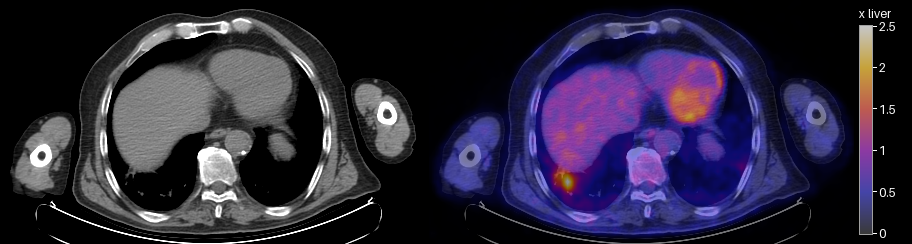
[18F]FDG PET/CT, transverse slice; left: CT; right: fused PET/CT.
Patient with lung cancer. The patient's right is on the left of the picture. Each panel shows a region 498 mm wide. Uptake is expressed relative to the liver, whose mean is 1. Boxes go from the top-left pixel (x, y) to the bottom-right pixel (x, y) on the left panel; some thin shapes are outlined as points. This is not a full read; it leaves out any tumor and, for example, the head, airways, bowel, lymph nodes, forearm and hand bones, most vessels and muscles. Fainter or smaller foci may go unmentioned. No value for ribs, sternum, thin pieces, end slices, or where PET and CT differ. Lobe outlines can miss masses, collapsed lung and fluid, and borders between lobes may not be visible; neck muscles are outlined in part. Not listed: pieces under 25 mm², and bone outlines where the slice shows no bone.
Lower chest and upper abdomen.
Structures:
- Liver: (112, 66) to (212, 169); mean uptake on this slice 0.9 times the whole liver's mean
- Left lower lobe: (240, 119) to (321, 205); mean uptake 0.4 times the liver's
- Right lower lobe: outline (108, 124) (112, 145) (122, 164) (119, 175) (123, 188) (131, 191) (138, 201) (151, 191) (154, 175) (160, 173) (176, 147) (190, 135) (203, 134) (202, 145) (195, 157) (196, 167) (191, 191) (178, 205) (169, 209) (147, 208) (136, 203) (124, 191) (110, 160) and (108, 107) to (110, 122); mean uptake 0.5 times the liver's
- Right middle lobe: outline (204, 34) (215, 36) (196, 51) (159, 60) (127, 81) (113, 95) (122, 74) (152, 48) (162, 43) (184, 41); mean uptake 0.2 times the liver's
- Left upper lobe: (293, 79) to (321, 125); mean uptake 0.3 times the liver's
- Spleen: (271, 137) to (289, 155)
- Myocardium: outline (270, 58) (286, 64) (291, 73) (292, 89) (276, 114) (265, 120) (251, 120) (236, 110) (233, 94) (260, 64)
- Left ventricle: (248, 64) to (286, 108); mean uptake 1.0 times the liver's
- Right ventricle: (208, 49) to (269, 94); mean uptake 0.8 times the liver's
- Aorta: (225, 130) to (252, 154); mean uptake 0.7 times the liver's
- Inferior vena cava: (183, 111) to (210, 133); mean uptake 0.8 times the liver's
- Left deep back muscles: (224, 203) to (257, 221); mean uptake 0.4 times the liver's
- Right deep back muscles: (183, 203) to (213, 221); mean uptake 0.4 times the liver's
- Left humerus: (377, 102) to (396, 124); mean uptake 0.2 times the liver's
- Right humerus: (30, 144) to (51, 166); mean uptake 0.2 times the liver's
- Sternum: (192, 22) to (225, 36)
- Vertebrae (parts of two levels): (200, 148) to (235, 184) and (202, 191) to (236, 201) and (216, 205) to (220, 216); mean uptake 0.9 times the liver's
- Right ribs: (102, 89) to (110, 114) and (101, 132) to (106, 155) and (106, 170) to (119, 196) and (140, 212) to (168, 221)
- Left ribs: (295, 56) to (313, 78) and (319, 94) to (328, 115) and (323, 129) to (330, 152) and (306, 166) to (321, 197) and (265, 207) to (287, 215)
Focal uptake in the lower chest or upper abdomen, right of the midline, at (134, 176) to (142, 187): peak above 2.5 times the liver's mean, the top of the scale.